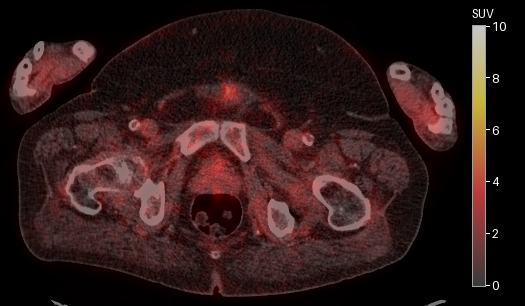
FDG PET/CT, transverse slice; PET fused with CT.
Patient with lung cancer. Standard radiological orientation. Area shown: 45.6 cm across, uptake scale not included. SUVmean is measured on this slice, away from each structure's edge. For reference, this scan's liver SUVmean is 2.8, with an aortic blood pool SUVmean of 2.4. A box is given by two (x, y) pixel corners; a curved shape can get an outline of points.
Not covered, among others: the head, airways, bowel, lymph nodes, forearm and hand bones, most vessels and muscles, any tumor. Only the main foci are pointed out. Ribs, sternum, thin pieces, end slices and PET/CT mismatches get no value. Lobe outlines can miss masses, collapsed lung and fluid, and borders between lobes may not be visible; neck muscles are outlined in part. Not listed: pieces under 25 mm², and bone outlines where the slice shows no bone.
The slice passes through the pelvis.
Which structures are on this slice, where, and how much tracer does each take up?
On this slice:
- Left femoral artery: (302, 134)-(313, 145)
- Right femoral artery: (128, 120)-(139, 130)
- Left femoral vein: (284, 131)-(301, 148); mean SUV 2.0, below the liver
- Right femoral vein: (140, 120)-(156, 136)
- Left gluteus maximus: (231, 228)-(384, 277); mean SUV 0.8
- Right gluteus maximus: (44, 211)-(190, 270); mean SUV 0.8
- Left iliopsoas muscle: (321, 144)-(344, 171); mean SUV 1.2
- Right iliopsoas muscle: (99, 124)-(121, 146); mean SUV 1.1
- Left pubis: (221, 121)-(250, 160); mean SUV 1.8
- Left ischium: (267, 198)-(293, 239); mean SUV 1.0
- Right ischium: (134, 180)-(164, 225); mean SUV 1.3
- Right pubis: (177, 120)-(218, 154); mean SUV 2.0
- Coccyx or lowest sacrum: (211, 251)-(218, 257)
- Left femur: (311, 174)-(370, 230); mean SUV 0.8
- Right femur: (65, 154)-(146, 213); mean SUV 1.0